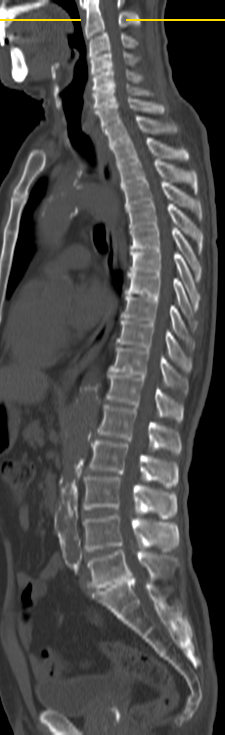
Sagittal CT along the spine; the yellow line, broken over the vertebra, marks the level of the next picture.
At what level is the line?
The line crosses the C2 vertebral body.
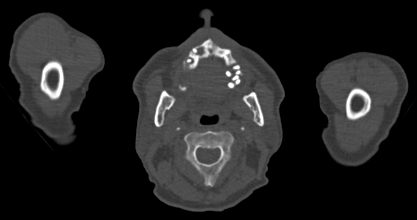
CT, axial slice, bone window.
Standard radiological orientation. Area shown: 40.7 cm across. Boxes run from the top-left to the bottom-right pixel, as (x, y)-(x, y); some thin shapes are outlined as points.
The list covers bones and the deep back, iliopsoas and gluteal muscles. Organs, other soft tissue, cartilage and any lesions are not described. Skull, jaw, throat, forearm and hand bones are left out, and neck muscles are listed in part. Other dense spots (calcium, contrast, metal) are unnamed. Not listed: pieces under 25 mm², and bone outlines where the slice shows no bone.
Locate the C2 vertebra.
At (184, 131)-(232, 185).
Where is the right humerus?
At (40, 59)-(63, 100).
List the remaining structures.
Left humerus: (345, 87)-(370, 120)